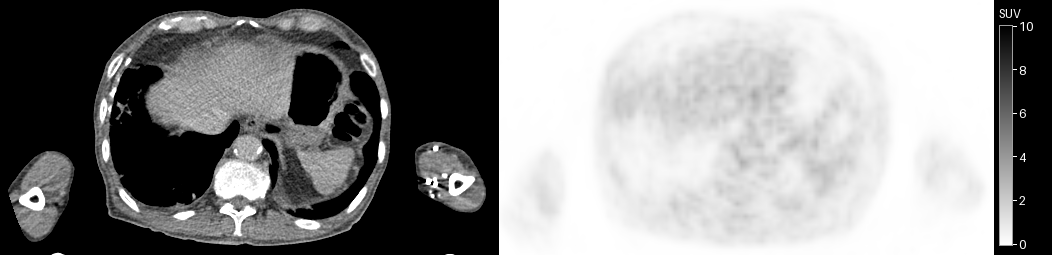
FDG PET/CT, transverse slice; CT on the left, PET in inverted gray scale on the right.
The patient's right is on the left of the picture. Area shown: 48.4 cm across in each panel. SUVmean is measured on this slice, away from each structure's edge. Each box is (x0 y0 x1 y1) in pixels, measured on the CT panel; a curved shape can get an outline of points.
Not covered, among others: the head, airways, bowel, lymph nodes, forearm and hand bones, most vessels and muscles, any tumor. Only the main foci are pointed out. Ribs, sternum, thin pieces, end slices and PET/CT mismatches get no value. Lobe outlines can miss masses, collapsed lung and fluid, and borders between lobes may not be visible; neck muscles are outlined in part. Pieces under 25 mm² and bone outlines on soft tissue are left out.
Level of the lung bases and upper abdomen.
Liver, (146 44 295 126), SUVmean 1.9. Left lower lobe outline 356,71 366,74 378,93 375,164 347,206 327,217 313,217 316,215 313,211 319,209 314,207 346,193 367,163 364,150 373,137 374,116 362,96 353,89 351,76 and (266 141 275 153) and (304 211 311 218): SUVmean 0.6. The right lower lobe is at (110 70 238 206), SUVmean 0.7. Spleen (297 148 353 192): SUVmean 1.8. Stomach, (283 48 344 146), SUVmean 0.8. The aorta is at (233 134 261 160), SUVmean 1.7. Inferior vena cava, (188 113 230 133), SUVmean 1.6. Left deep back muscles (243 216 298 238): SUVmean 1.0. Right deep back muscles, (183 213 232 234), SUVmean 1.1. Left humerus (449 173 474 195): SUVmean 0.4. Right humerus (19 187 44 210): SUVmean 0.7. Vertebra at (214 167 269 198) and outline 227,205 239,213 246,210 247,207 255,211 242,219 239,224 239,235 234,234 236,230 234,219 229,214 220,212 222,207. The right ribs are at (108 54 122 75) and (100 99 107 120) and (102 139 109 160) and (119 188 136 209) and (174 211 193 218). Left ribs at (360 56 375 75) and (380 99 387 117) and (379 142 384 160) and (348 187 366 210) and (297 221 319 227).